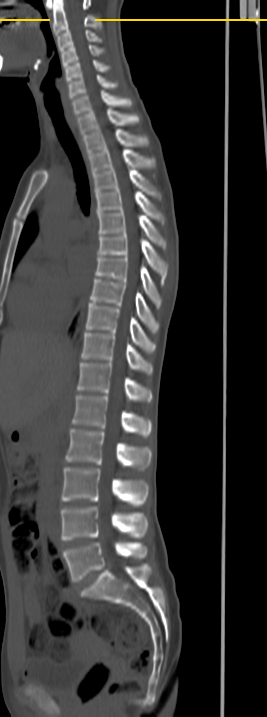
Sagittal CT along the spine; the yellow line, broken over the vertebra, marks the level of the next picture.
The slice is at C2.
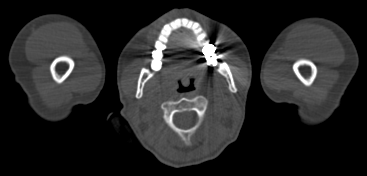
Transverse CT slice, bone window.
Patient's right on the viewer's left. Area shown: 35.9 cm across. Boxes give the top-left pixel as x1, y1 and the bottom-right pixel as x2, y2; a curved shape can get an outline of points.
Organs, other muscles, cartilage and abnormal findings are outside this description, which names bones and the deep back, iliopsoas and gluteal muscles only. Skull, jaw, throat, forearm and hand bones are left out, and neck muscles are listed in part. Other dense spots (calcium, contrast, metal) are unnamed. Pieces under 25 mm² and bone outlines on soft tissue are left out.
Structures:
C2 vertebra: x1=162 y1=95 x2=207 y2=144
Left humerus: x1=293 y1=58 x2=317 y2=87
Right humerus: x1=50 y1=55 x2=73 y2=84